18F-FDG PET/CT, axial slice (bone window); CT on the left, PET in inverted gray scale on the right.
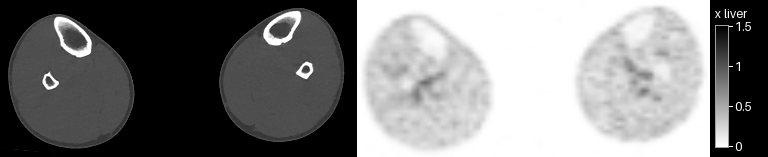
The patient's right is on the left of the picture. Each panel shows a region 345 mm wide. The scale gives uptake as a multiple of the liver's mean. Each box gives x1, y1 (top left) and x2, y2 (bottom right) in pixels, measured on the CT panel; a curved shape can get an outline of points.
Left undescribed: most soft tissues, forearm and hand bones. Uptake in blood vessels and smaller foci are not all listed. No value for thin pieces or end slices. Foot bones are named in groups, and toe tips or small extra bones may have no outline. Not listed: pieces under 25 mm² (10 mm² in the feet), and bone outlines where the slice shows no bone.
The slice passes through the lower legs.
| Structure | Location | Uptake |
|---|---|---|
| left fibula | x1=295 y1=61 x2=313 y2=78 | - |
| right fibula | x1=42 y1=72 x2=58 y2=89 | - |
| left tibia | x1=263 y1=10 x2=302 y2=46 | mean uptake 0.1 times the liver's |
| right tibia | x1=53 y1=16 x2=92 y2=57 | mean uptake 0.1 times the liver's |